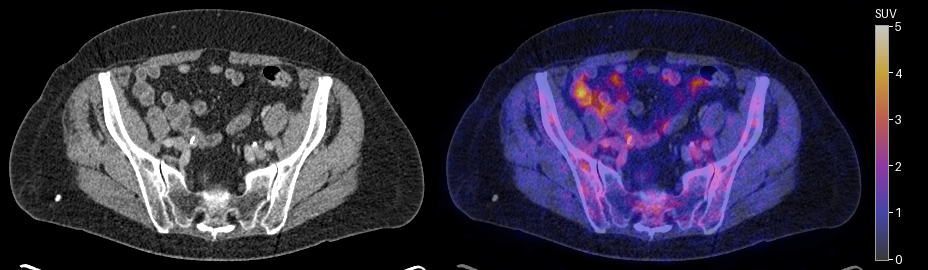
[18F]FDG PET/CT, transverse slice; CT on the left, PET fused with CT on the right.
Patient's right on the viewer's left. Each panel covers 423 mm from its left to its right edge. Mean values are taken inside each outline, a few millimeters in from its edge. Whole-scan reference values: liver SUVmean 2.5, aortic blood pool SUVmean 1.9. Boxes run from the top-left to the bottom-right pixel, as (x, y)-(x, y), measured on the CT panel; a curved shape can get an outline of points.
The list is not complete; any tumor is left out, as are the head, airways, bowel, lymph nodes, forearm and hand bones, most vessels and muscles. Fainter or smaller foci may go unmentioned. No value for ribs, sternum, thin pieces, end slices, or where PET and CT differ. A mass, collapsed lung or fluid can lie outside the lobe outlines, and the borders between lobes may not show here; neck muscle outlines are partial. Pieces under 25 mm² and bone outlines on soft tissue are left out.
The slice passes through the pelvis.
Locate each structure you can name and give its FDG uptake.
| Structure | Location | Uptake |
|---|---|---|
| left iliac artery | (265, 141)-(273, 150) | - |
| right iliac artery | (163, 138)-(173, 145) | - |
| left iliac vein | (252, 146)-(267, 159) | - |
| right iliac vein | (174, 138)-(185, 150) | - |
| right deep back muscles | (183, 226)-(205, 236) | - |
| left gluteus maximus | outline (351, 171) (356, 174) (355, 188) (338, 204) (299, 224) (289, 222) (292, 212) (302, 203) | SUVmean 0.7 |
| right gluteus maximus | outline (79, 168) (98, 172) (124, 189) (144, 209) (147, 224) (135, 221) (86, 193) (74, 177) (75, 169) | SUVmean 0.8 |
| left gluteus medius | outline (345, 94) (355, 100) (361, 115) (358, 150) (347, 165) (326, 177) (316, 190) (294, 201) (294, 189) (306, 161) (327, 145) (339, 128) | SUVmean 1.0 |
| right gluteus medius | outline (77, 91) (85, 94) (91, 130) (103, 145) (130, 166) (138, 190) (126, 187) (104, 168) (82, 164) (69, 154) (65, 139) (69, 101) | SUVmean 0.9 |
| left gluteus minimus | (325, 85)-(339, 134) | SUVmean 0.7 |
| right gluteus minimus | outline (92, 83) (98, 85) (102, 114) (116, 148) (108, 144) (95, 128) (89, 102) (89, 86) | SUVmean 1.0 |
| left iliopsoas | (263, 81)-(318, 154) | SUVmean 1.0 |
| right iliopsoas | (117, 92)-(168, 151) | SUVmean 1.1 |
| left ilium | outline (320, 77) (332, 80) (325, 100) (324, 131) (302, 161) (284, 224) (271, 234) (263, 227) (262, 220) (271, 205) (276, 166) (293, 154) (305, 137) (319, 93) | SUVmean 1.6 |
| right ilium | outline (102, 72) (108, 72) (128, 136) (158, 160) (165, 188) (162, 202) (170, 222) (167, 231) (159, 231) (152, 222) (131, 160) (106, 124) (99, 80) | SUVmean 1.7 |
| sacrum | (162, 165)-(275, 239) | SUVmean 1.4 |